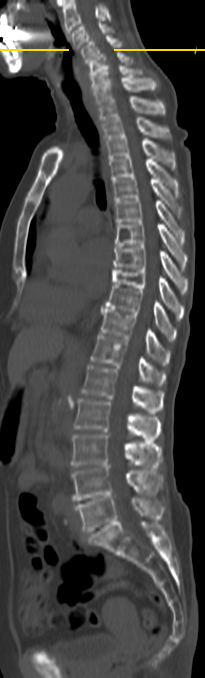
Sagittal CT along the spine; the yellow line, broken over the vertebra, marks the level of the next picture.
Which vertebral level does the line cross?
The slice is at C4.
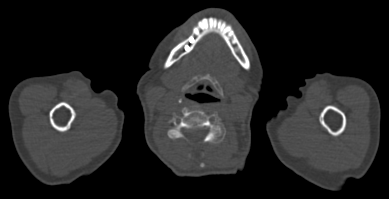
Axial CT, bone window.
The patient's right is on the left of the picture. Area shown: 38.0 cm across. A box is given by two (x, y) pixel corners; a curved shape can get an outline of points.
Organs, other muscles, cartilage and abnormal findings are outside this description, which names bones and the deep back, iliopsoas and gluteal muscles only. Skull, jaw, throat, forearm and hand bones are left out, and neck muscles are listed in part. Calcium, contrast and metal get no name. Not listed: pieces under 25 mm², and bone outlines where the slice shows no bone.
| Structure | Location |
|---|---|
| C4 vertebra | (168, 107)-(225, 137) |
| part of C5 | (203, 129)-(224, 142) |
| left humerus | (319, 105)-(346, 137) |
| right humerus | (49, 101)-(75, 132) |
| left deep back muscles (part) | (205, 147)-(215, 157) |